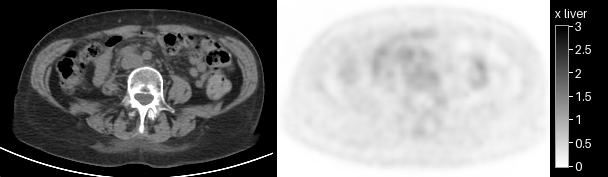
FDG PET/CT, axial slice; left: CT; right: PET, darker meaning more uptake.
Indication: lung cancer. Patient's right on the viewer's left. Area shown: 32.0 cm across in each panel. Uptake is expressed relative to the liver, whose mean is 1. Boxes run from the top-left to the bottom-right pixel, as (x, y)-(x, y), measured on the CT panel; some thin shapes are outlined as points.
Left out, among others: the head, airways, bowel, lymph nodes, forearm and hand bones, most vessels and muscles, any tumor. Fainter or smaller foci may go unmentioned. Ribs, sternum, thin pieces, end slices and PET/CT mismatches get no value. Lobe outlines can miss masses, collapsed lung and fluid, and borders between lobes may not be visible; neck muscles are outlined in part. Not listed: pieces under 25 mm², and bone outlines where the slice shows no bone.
The slice passes through the abdomen.
| Structure | Location | Uptake |
|---|---|---|
| left common iliac artery | (143, 51)-(151, 60) | - |
| right common iliac artery | (120, 47)-(134, 55) | - |
| right common iliac vein | (122, 57)-(132, 67) | - |
| left deep back muscles | (147, 114)-(192, 142) | mean uptake 0.4 times the liver's |
| right deep back muscles | (88, 109)-(137, 139) | mean uptake 0.4 times the liver's |
| left psoas | (170, 77)-(189, 102) | mean uptake 0.4 times the liver's |
| right psoas | (101, 72)-(118, 93) | mean uptake 0.5 times the liver's |
| vertebrae (parts of two levels) | (122, 67)-(173, 131) and (148, 111)-(152, 117) | mean uptake 0.8 times the liver's |